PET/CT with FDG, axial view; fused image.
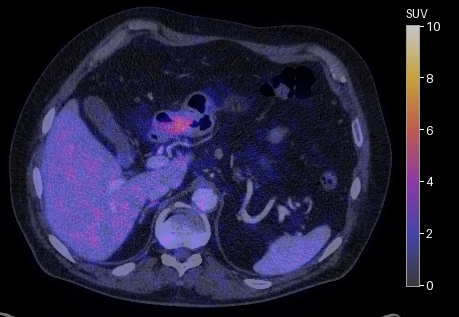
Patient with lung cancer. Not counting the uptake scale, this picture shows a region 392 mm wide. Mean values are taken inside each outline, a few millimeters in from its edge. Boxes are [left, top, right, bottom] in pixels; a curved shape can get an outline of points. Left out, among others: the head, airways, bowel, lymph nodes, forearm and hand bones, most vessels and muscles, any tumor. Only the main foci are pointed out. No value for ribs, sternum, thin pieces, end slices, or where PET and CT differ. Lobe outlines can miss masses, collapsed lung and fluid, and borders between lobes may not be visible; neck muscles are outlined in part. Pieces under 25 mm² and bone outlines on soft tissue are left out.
Abdomen.
Structures:
Right adrenal gland: [139, 200, 158, 222]
Gallbladder: outline 89,96 98,97 105,103 111,118 127,137 128,152 124,161 116,145 86,115 83,102; SUVmean 1.0
Liver: [42, 99, 185, 259]; SUVmean 2.4
Spleen: [254, 226, 330, 275]; SUVmean 1.9
Stomach: [153, 91, 219, 138] and [225, 96, 245, 112]; SUVmean 2.3; within 1 cm of its outline or inside it: peak SUV 4.9 in this picture
Aorta: [193, 188, 216, 210]; SUVmean 2.2
Inferior vena cava: [146, 182, 170, 199]; SUVmean 2.2
Portal and splenic vein: [145, 156, 168, 168] and [276, 205, 289, 216] and [112, 179, 122, 187]
Left deep back muscles: [186, 265, 245, 295]; SUVmean 0.8
Right deep back muscles: [122, 263, 175, 289]; SUVmean 0.8
Vertebrae (parts of two levels): outline 163,211 161,224 170,226 164,231 207,241 196,247 165,247 156,236 157,219 and [162, 254, 173, 258] and [189, 254, 199, 259] and [162, 257, 201, 275]
Right ribs: [43, 108, 55, 132] and [32, 166, 41, 196] and [49, 234, 73, 261] and [112, 263, 133, 275]
Left ribs: [351, 117, 361, 145] and [351, 177, 359, 196] and [320, 237, 341, 259] and [246, 280, 270, 287]